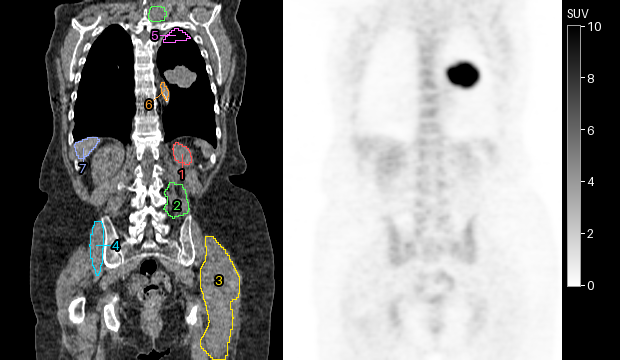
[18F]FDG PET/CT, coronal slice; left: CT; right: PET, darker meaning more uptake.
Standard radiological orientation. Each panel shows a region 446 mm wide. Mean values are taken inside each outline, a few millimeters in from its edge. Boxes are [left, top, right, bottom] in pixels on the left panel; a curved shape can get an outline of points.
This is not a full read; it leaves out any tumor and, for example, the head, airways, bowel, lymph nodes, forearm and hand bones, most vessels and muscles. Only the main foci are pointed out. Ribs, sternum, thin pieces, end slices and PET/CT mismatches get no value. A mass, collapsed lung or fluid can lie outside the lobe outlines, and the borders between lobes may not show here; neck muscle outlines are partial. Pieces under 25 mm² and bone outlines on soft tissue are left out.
The plane lies in the back part of the trunk.
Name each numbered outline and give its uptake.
1: left kidney, SUVmean 2.0, similar to the liver
2: left deep back muscles, SUVmean 0.9
3: left gluteus maximus, SUVmean 0.6
4: right gluteus medius, SUVmean 0.7
5: left upper lobe
6: aorta
7: liver, SUVmean 1.9
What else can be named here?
Right kidney: [92, 144, 124, 186]; SUVmean 2.3, above the liver
Left lower lobe: [157, 39, 215, 145]; SUVmean 0.4, well below the liver
Right lower lobe: [73, 26, 133, 141]; SUVmean 0.3, well below the liver
Spleen: [195, 141, 209, 156]; SUVmean 1.8, similar to the liver
Right deep back muscles: [109, 199, 130, 218] and [125, 6, 141, 23]; SUVmean 1.2
Right gluteus maximus: [60, 246, 86, 299] and [78, 341, 92, 359]; SUVmean 0.6
Left gluteus medius: [191, 221, 203, 254]; SUVmean 0.6
Left ilium: [179, 216, 194, 265]; SUVmean 2.5
Left ischium: [186, 306, 196, 323]
Right ilium: [102, 216, 119, 267]; SUVmean 2.4
Right ischium: [104, 302, 119, 331]; SUVmean 2.1
Right hip bone: [113, 296, 117, 301]
Sacrum: [118, 232, 180, 263]; SUVmean 2.1
Right femur: [68, 296, 83, 323]; SUVmean 0.5
Left scapula: outline 216,6 219,6 219,10 215,18 214,18 213,20 208,24 208,31 210,35 212,37 216,45 216,50 218,52 218,57 219,58 219,72 220,73 220,81 219,83 219,82 217,81 217,75 219,72 219,62 218,61 218,58 217,57 217,54 216,53 216,51 214,48 214,45 212,44 211,42 211,39 209,38 209,36 204,26 203,25 200,25 199,23 197,23 196,25 195,25 194,22 190,20 189,18 189,15 190,13 191,13 191,16 194,21 196,22 200,22 201,24 202,24 203,22 207,22 209,20 209,19 211,18 212,11 214,10 214,7
Right scapula: outline 73,19 81,26 90,26 97,19 99,21 92,29 87,29 83,32 75,49 72,66 73,78 70,78 71,58 79,40 79,32 73,27
Vertebrae (parts of 16 levels): [143, 9, 146, 16] and [139, 17, 150, 25] and [129, 24, 142, 33] and [147, 24, 159, 33] and [134, 39, 152, 53] and [134, 54, 152, 66] and [134, 66, 152, 78] and [136, 79, 155, 91] and [136, 92, 156, 104] and [134, 107, 157, 119] and [134, 120, 159, 134] and [132, 135, 159, 147] and [137, 148, 142, 158] and [153, 148, 158, 158] and [151, 163, 164, 175] and [134, 165, 141, 175] and [129, 176, 162, 207] and [118, 182, 122, 188] and [131, 197, 135, 205] and [162, 199, 164, 203] and [134, 206, 164, 224] and [129, 214, 133, 222] and [132, 221, 145, 235] and [151, 221, 166, 233]; SUVmean 2.5
Right ribs: [120, 24, 128, 29] and [92, 26, 103, 35] and [131, 34, 135, 44] and [84, 43, 91, 51] and [79, 58, 84, 65] and [74, 73, 79, 83] and [71, 92, 75, 100] and [69, 111, 73, 119] and [69, 133, 72, 143] and [74, 159, 78, 168]
Left ribs: [162, 22, 194, 29] and [153, 36, 157, 44] and [194, 36, 201, 44] and [200, 51, 206, 57] and [206, 66, 211, 74] and [211, 84, 215, 93] and [214, 105, 217, 113] and [216, 127, 219, 136] and [211, 154, 213, 162]
Focal uptake in the left lung field, in or next to the left lower lobe, at [162, 60, 196, 89]: peak above SUV 10, the top of the scale.